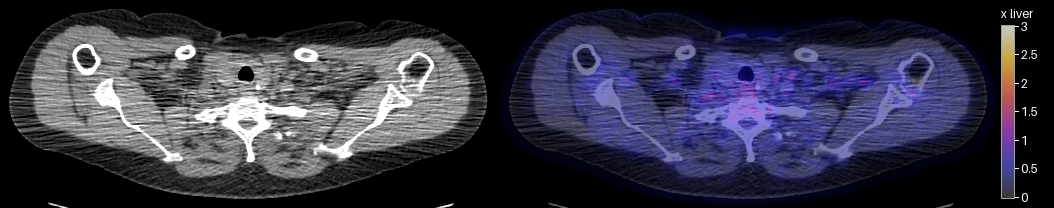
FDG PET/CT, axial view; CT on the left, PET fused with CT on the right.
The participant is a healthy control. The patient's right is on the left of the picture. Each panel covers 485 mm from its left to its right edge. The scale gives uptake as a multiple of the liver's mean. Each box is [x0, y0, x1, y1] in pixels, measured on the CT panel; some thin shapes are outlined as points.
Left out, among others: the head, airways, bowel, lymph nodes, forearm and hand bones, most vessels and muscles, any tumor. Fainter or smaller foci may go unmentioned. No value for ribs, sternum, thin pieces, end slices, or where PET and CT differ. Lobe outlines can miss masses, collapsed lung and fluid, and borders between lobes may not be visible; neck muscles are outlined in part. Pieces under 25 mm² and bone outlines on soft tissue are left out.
Level of the thoracic inlet.
The left thyroid lobe is at [256, 69, 269, 89]. Right thyroid lobe at [220, 70, 233, 86]. The left deep back muscles are at [255, 133, 278, 160], mean uptake 0.4 times the liver's. The right deep back muscles are at [213, 132, 243, 159], mean uptake 0.4 times the liver's. Left clavicle at [294, 48, 317, 61]. Right clavicle: [175, 45, 194, 59]. Left humerus, [397, 52, 433, 97], mean uptake 0.3 times the liver's. The right humerus is at [73, 44, 99, 75], mean uptake 0.2 times the liver's. Left scapula, outline 389,84 395,84 411,102 404,107 392,108 380,124 360,135 352,144 349,155 340,156 318,148 314,153 314,148 320,144 336,149 369,125 375,119, mean uptake 0.4 times the liver's. Right scapula outline 108,79 112,79 125,118 166,150 177,153 178,159 167,160 145,135 126,125 116,109 98,101 95,90: mean uptake 0.4 times the liver's. Vertebrae (parts of two levels) outline 243,100 257,101 263,119 269,123 268,128 261,129 252,137 252,160 247,160 249,152 243,138 221,122 229,117 233,106 and [273, 132, 280, 139]: mean uptake 0.8 times the liver's. The right rib is at [195, 107, 227, 121]. The left rib is at [269, 107, 306, 116].